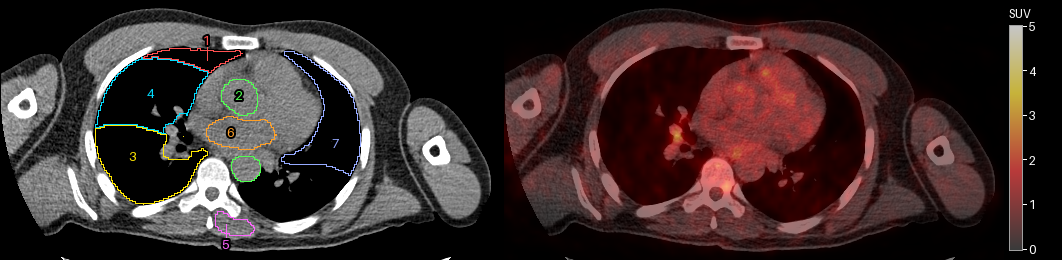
18F-FDG PET/CT, transverse slice; left: CT; right: fused PET/CT.
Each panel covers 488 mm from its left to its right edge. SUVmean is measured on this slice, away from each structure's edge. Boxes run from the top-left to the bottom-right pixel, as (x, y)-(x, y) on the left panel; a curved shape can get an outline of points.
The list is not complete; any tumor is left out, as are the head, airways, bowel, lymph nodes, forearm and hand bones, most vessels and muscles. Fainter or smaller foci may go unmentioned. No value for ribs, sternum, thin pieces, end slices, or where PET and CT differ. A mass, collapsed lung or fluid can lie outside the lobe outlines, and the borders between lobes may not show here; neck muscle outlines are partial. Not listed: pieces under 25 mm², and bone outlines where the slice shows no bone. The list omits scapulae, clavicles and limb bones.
Thoracic level.
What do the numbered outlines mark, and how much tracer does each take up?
1: right upper lobe
2: aorta, SUVmean 1.4
3: right lower lobe, SUVmean 0.6
4: right middle lobe, SUVmean 0.5
5: left deep back muscles, SUVmean 0.6
6: left atrium, SUVmean 1.2
7: left upper lobe, SUVmean 0.3
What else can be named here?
Left lower lobe: (238, 162)-(350, 221); SUVmean 0.6
Myocardium: (264, 87)-(320, 147); SUVmean 1.4
Right atrium: (197, 67)-(228, 106); SUVmean 1.2
Left ventricle: (258, 102)-(303, 130)
Right ventricle: (249, 54)-(300, 93); SUVmean 1.4
Right deep back muscles: (166, 207)-(205, 230); SUVmean 0.6
Sternum: (223, 36)-(257, 49)
Vertebrae (parts of two levels): (179, 159)-(240, 217) and (207, 216)-(211, 227); SUVmean 1.6
Right ribs: outline (144, 48) (150, 49) (118, 70) (97, 98) (98, 91) (107, 74) (124, 59) (133, 56) and (86, 133)-(94, 167) and (98, 176)-(116, 203) and outline (193, 182) (196, 184) (196, 189) (180, 200) (172, 201) (156, 212) (135, 215) (134, 211) (144, 205) (153, 205) (178, 197)
Left ribs: (315, 57)-(353, 95) and (360, 130)-(368, 167) and (334, 181)-(354, 209) and (229, 184)-(242, 203) and (274, 217)-(314, 232)
Focal uptake in the chest, right of the midline, next to the right lower lobe, at (170, 132)-(176, 139): peak SUV 3.0 in this picture.